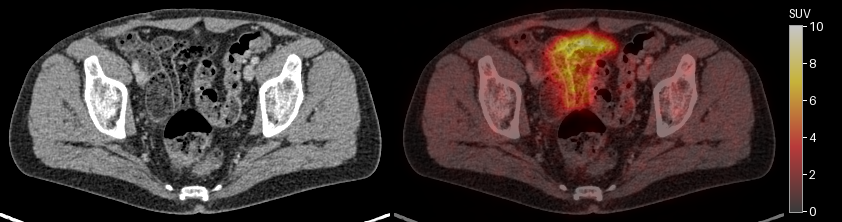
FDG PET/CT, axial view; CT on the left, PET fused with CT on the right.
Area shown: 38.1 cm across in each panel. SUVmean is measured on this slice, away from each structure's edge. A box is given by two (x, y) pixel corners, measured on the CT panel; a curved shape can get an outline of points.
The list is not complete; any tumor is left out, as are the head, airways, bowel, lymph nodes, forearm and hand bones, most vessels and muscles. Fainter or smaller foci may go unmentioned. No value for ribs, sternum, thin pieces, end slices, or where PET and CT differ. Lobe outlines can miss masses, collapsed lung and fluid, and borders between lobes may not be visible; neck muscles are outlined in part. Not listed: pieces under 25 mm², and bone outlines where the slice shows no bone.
Pelvic level.
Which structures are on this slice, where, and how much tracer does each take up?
Outlined structures:
- Left external iliac artery: (251, 56)-(259, 63)
- Right external iliac artery: (132, 59)-(139, 72)
- Left external iliac vein: (243, 64)-(254, 80)
- Right external iliac vein: (135, 70)-(147, 85)
- Left gluteus maximus: outline (352, 130) (353, 151) (340, 162) (291, 169) (239, 192) (228, 189) (240, 173) (280, 150) (320, 146); SUVmean 0.7
- Right gluteus maximus: outline (35, 129) (63, 146) (100, 150) (134, 164) (167, 190) (167, 194) (157, 194) (97, 172) (44, 162) (35, 151) (32, 140); SUVmean 0.7
- Left gluteus medius: (291, 61)-(356, 141); SUVmean 0.9
- Right gluteus medius: (31, 70)-(76, 140); SUVmean 1.1
- Left gluteus minimus: outline (314, 61) (324, 64) (319, 100) (304, 125) (289, 132) (308, 92) (309, 67); SUVmean 0.9
- Right gluteus minimus: (60, 64)-(94, 129); SUVmean 1.0
- Left iliopsoas: (255, 39)-(314, 80); SUVmean 0.9
- Right iliopsoas: (75, 42)-(128, 81); SUVmean 0.9
- Left ilium: (260, 55)-(302, 137); SUVmean 1.4
- Right ilium and acetabulum: (84, 56)-(127, 138); SUVmean 1.2
- Coccyx or lowest sacrum: (180, 186)-(207, 198)
Further areas of uptake in the abdomen or pelvis: (154, 33)-(222, 107); peak SUV 8.8 in this picture.